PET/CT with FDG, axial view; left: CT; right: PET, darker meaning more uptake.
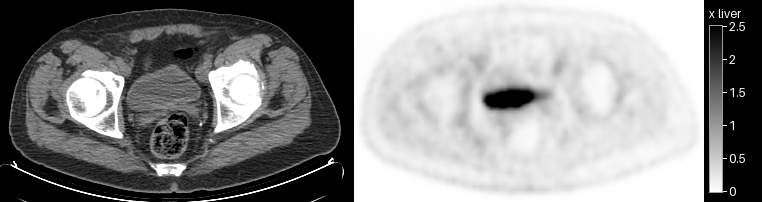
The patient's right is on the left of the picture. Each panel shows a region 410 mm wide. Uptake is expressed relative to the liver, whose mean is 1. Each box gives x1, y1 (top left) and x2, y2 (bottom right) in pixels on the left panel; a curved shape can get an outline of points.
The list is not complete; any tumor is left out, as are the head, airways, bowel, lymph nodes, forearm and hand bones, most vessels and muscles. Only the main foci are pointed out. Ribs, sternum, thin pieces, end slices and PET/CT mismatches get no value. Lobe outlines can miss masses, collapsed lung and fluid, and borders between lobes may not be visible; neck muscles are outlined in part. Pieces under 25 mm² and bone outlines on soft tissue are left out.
Pelvic level.
On this slice:
- Urinary bladder: x1=127 y1=66 x2=200 y2=110; peak above 2.5 times the liver's mean, the top of the scale
- Left external iliac or femoral artery: x1=205 y1=57 x2=211 y2=66
- Right external iliac or femoral artery: x1=115 y1=57 x2=123 y2=65
- Left external iliac or femoral vein: x1=196 y1=63 x2=209 y2=82
- Right external iliac or femoral vein: x1=120 y1=64 x2=130 y2=76
- Left gluteus maximus: outline 303,106 308,113 307,124 288,141 218,170 195,170 195,166 218,145 278,121; mean uptake 0.3 times the liver's
- Right gluteus maximus: outline 32,121 67,135 92,139 117,149 140,161 143,167 140,171 117,170 40,146 29,132; mean uptake 0.4 times the liver's
- Left gluteus medius: x1=270 y1=62 x2=303 y2=117; mean uptake 0.3 times the liver's
- Right gluteus medius: x1=27 y1=72 x2=54 y2=120; mean uptake 0.4 times the liver's
- Left gluteus minimus: x1=262 y1=60 x2=280 y2=110; mean uptake 0.4 times the liver's
- Right gluteus minimus: x1=51 y1=87 x2=68 y2=117
- Left iliopsoas: x1=216 y1=38 x2=264 y2=65; mean uptake 0.3 times the liver's
- Right iliopsoas: x1=74 y1=46 x2=116 y2=71; mean uptake 0.4 times the liver's
- Left ilium and acetabulum: x1=209 y1=61 x2=260 y2=132; mean uptake 0.3 times the liver's
- Right hip bone around the acetabulum: x1=71 y1=71 x2=123 y2=137; mean uptake 0.5 times the liver's
- Coccyx or lowest sacrum: x1=151 y1=165 x2=184 y2=175
- Left femur: x1=231 y1=77 x2=256 y2=102
- Right femur: x1=66 y1=78 x2=105 y2=120; mean uptake 0.2 times the liver's
On PET there is increased uptake at x1=130 y1=89 x2=180 y2=108, in or next to the urinary bladder (peak above 2.5 times the liver's mean, the top of the scale).